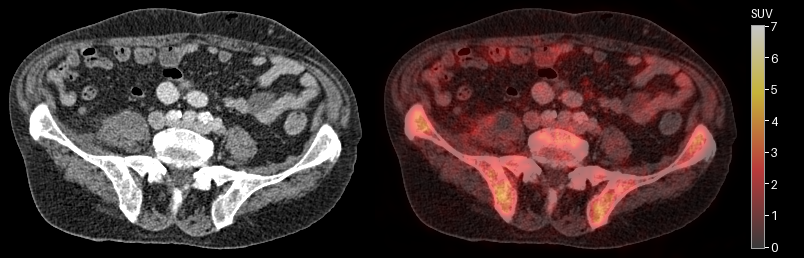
FDG PET/CT, axial view; left: CT; right: fused PET/CT.
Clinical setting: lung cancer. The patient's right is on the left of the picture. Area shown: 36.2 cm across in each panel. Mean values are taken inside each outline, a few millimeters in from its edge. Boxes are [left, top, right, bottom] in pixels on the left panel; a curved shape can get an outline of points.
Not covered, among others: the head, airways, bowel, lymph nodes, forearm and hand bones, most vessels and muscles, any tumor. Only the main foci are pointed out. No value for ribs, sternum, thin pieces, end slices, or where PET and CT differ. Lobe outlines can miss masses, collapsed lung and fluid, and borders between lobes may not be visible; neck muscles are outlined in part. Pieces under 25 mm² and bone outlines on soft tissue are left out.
Pelvic level.
Left common iliac artery at [198, 112, 222, 129]. The right common iliac artery is at [166, 110, 180, 120]. Left iliac vein, [169, 113, 210, 134], mean SUV 1.6. Right common iliac vein [147, 112, 166, 129]: mean SUV 1.4. The left paraspinal muscles are at [181, 196, 208, 234], mean SUV 0.7. The right paraspinal muscles are at [141, 186, 170, 228], mean SUV 0.6. Right gluteus maximus at [97, 207, 116, 215]. Left gluteus medius, outline 321,164 328,164 327,174 311,191 277,201 253,214 241,212 244,204 261,190 277,186, mean SUV 0.6. Right gluteus medius outline 44,141 56,142 99,170 111,182 114,198 107,200 67,177 47,154: mean SUV 0.8. The left psoas muscle is at [224, 127, 254, 158], mean SUV 1.0. The left iliacus muscle is at outline 309,138 311,141 305,154 288,168 270,174 249,171 249,167 254,165 270,164 299,152, mean SUV 0.7. Right psoas muscle, [100, 112, 146, 148], mean SUV 1.1. Right iliacus muscle outline 64,127 80,133 95,144 102,145 108,152 101,154 81,148 66,134: mean SUV 1.1. Left iliac bone outline 323,124 330,125 340,144 339,155 334,161 324,160 298,169 279,181 255,189 237,207 230,223 217,229 212,220 212,204 231,188 238,173 271,176 290,169 311,148: mean SUV 2.5. Right iliac bone, outline 41,102 60,131 84,152 122,158 123,166 142,196 136,220 126,217 120,208 114,184 97,164 54,138 32,137 30,113, mean SUV 2.9. Sacrum, [123, 152, 237, 185], mean SUV 2.0. The vertebra is at [154, 129, 213, 157] and [155, 175, 160, 181] and [194, 181, 203, 189] and [175, 190, 179, 200], mean SUV 2.6.